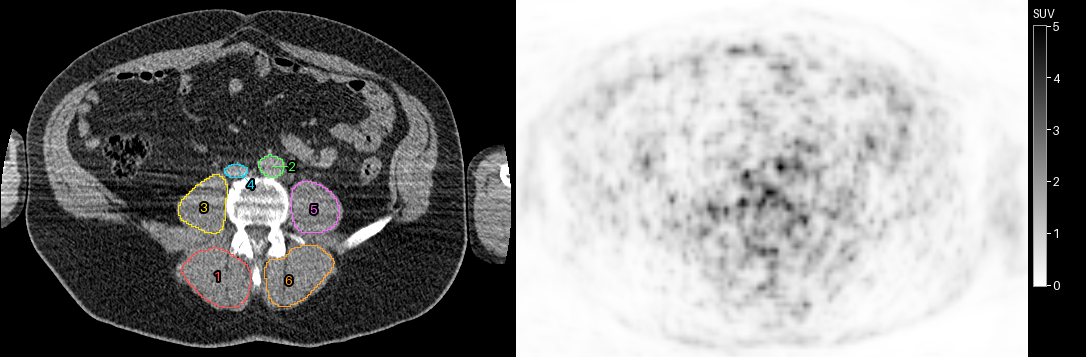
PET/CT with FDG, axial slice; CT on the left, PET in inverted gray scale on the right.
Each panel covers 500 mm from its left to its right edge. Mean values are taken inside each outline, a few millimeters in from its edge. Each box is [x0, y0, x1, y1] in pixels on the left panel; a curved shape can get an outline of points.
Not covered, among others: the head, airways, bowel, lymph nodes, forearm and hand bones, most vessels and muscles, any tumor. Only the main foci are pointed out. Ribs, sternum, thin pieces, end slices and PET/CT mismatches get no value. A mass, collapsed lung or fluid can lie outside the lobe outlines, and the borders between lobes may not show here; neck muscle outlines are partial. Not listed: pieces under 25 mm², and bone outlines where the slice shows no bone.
Level of the iliac crests.
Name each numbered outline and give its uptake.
1: right deep back muscles, SUVmean 0.9
2: aorta, SUVmean 2.8
3: right psoas, SUVmean 1.5
4: inferior vena cava, SUVmean 2.1
5: left psoas, SUVmean 1.3
6: left deep back muscles, SUVmean 0.8
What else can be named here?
Left ilium: outline 386,216 390,216 390,220 370,237 354,246 340,246 341,242 355,231
Vertebrae (parts of two levels): [228, 178, 288, 253] and [289, 234, 303, 243] and [238, 241, 251, 257] and [269, 247, 279, 255] and [252, 268, 259, 284]; SUVmean 2.1